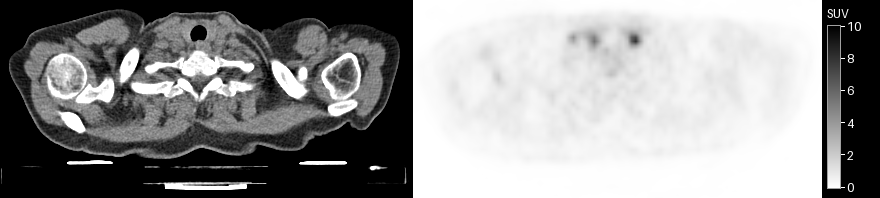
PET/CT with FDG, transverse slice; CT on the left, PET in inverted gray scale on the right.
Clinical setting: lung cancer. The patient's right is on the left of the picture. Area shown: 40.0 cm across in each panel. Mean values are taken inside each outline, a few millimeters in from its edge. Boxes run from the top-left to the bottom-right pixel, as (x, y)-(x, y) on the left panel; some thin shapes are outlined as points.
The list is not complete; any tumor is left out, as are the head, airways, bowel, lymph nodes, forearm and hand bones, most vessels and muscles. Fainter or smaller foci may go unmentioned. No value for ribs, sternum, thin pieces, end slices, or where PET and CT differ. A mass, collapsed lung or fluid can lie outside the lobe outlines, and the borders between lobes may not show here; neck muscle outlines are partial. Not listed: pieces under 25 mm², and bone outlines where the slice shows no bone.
The slice passes through the thoracic inlet.
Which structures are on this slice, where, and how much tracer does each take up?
On this slice:
- Left lobe of the thyroid: (204, 23)-(216, 40)
- Right lobe of the thyroid: (181, 22)-(195, 42)
- Left paraspinal muscles: (205, 94)-(233, 123); mean SUV 0.9
- Right paraspinal muscles: (166, 96)-(193, 123); mean SUV 0.9
- Left clavicle: (272, 60)-(310, 98); mean SUV 0.6
- Right clavicle: (119, 48)-(138, 84)
- Left humerus: (321, 52)-(360, 101); mean SUV 0.5
- Right humerus: (47, 54)-(86, 99); mean SUV 0.6
- Left scapula: (329, 98)-(355, 115) and (295, 68)-(305, 83); mean SUV 0.4
- Right scapula: (73, 79)-(113, 103) and (59, 112)-(84, 132); mean SUV 0.8
- Vertebrae (parts of three levels): (193, 51)-(204, 53) and (182, 57)-(216, 75) and (165, 79)-(190, 96) and (208, 79)-(235, 95) and (200, 87)-(215, 98); mean SUV 1.6
- Right ribs: (146, 59)-(182, 72) and (133, 82)-(173, 93)
- Left ribs: (215, 56)-(253, 70) and (230, 82)-(250, 90)
A focus of increased uptake lies in the lower neck, left of the midline, next to the left lobe of the thyroid, at (215, 31)-(228, 46); SUV up to 8.0 here. A focus of increased uptake lies in the lower neck, right of the midline, next to the right lobe of the thyroid, at (174, 33)-(186, 47); SUV up to 5.4 here.